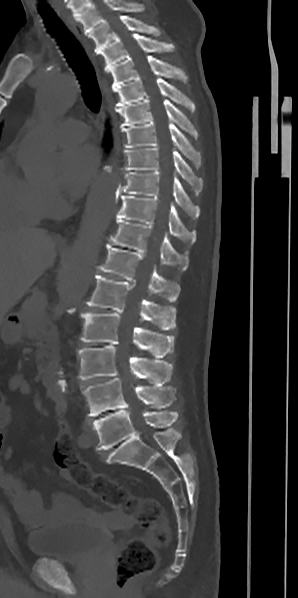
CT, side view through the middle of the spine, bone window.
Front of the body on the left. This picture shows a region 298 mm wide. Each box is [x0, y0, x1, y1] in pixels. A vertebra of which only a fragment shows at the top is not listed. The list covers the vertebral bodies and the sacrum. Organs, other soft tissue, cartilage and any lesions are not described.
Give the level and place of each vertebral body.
Vertebral levels from the top down:
- C7: [69, 0, 84, 12] (cut by the top edge)
- T1: [80, 8, 100, 30]
- T2: [91, 24, 112, 47]
- T3: [102, 40, 126, 63]
- T4: [110, 60, 137, 83]
- T5: [118, 81, 144, 103]
- T6: [121, 102, 150, 123]
- T7: [127, 124, 156, 147]
- T8: [127, 148, 158, 169]
- T9: [127, 174, 158, 195]
- T10: [120, 196, 156, 223]
- T11: [114, 222, 148, 251]
- T12: [104, 248, 140, 281]
- L1: [91, 278, 128, 311]
- L2: [84, 312, 119, 341]
- L3: [80, 346, 114, 377]
- L4: [86, 378, 123, 415]
- L5: [94, 411, 131, 449]
- Sacrum and coccyx: [106, 430, 195, 585]